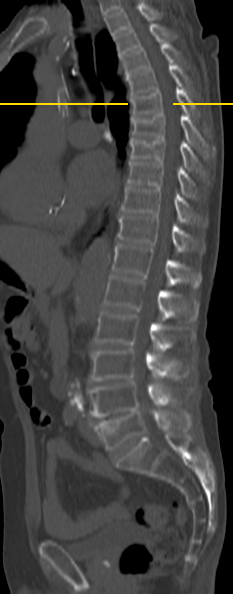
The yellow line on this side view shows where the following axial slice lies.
The line crosses the T6 vertebral body.
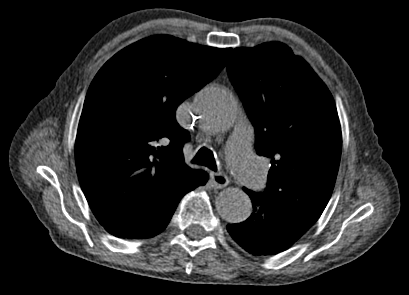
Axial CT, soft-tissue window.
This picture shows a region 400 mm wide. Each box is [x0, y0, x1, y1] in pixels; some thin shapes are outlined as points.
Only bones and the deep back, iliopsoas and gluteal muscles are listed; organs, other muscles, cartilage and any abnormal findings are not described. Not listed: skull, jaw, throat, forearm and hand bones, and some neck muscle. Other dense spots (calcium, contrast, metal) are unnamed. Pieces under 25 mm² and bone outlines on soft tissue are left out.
On this slice:
- Part of T5: [187, 262, 192, 273]
- T6 vertebra: [179, 192, 215, 230] and [162, 234, 215, 254]
- Left 4th rib: [336, 97, 347, 147]
- Left 5th rib: [314, 195, 338, 234]
- Left 6th rib: [262, 246, 306, 268]
- Right 4th rib: outline 82,95 83,105 79,112 75,139 70,148 68,135 70,134 71,120 77,102
- Right 5th rib: [73, 186, 89, 219]
- Right 6th rib: [104, 235, 139, 251]
- Sternum: [206, 32, 239, 47]
- Left scapula: outline 367,203 372,206 370,214 358,221 350,222 335,242 308,259 304,259 308,254 332,242 339,234 343,222
- Right scapula: outline 39,166 46,166 55,173 64,208 74,220 84,225 91,245 83,230 63,212 58,190 37,171
- Left deep back muscles: [196, 251, 232, 273]
- Right deep back muscles: [156, 248, 186, 267]